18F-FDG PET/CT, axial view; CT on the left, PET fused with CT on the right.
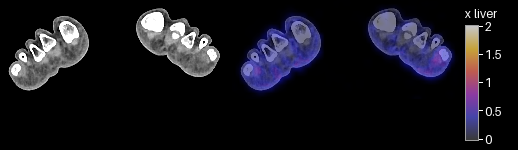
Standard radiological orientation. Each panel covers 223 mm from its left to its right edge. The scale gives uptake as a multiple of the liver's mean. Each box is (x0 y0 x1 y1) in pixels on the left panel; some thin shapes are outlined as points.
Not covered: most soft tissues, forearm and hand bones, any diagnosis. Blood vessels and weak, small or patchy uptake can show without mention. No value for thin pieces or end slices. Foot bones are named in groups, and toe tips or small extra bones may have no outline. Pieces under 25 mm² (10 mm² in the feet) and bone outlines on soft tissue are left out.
The slice passes through the ankles or feet.
| Structure | Location | Uptake |
|---|---|---|
| left metatarsal and toe bones | (143 11 164 32) and (171 22 194 47) and (200 37 208 47) and (208 50 216 59) | - |
| right metatarsal bones | (45 47 52 52) | - |
| right toe bones | (28 33 55 61) and (59 20 78 41) and (13 65 19 75) and (19 51 25 61) | mean uptake 0.1 times the liver's |